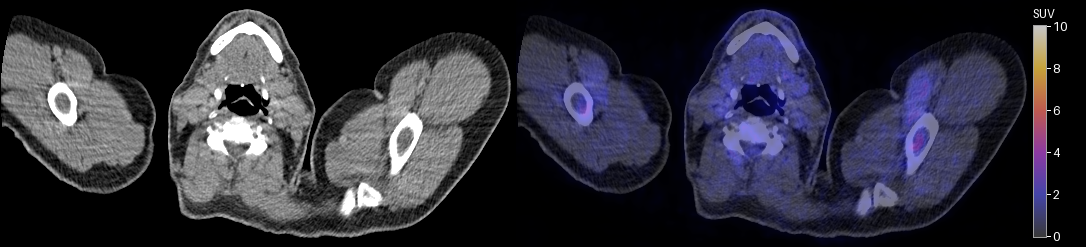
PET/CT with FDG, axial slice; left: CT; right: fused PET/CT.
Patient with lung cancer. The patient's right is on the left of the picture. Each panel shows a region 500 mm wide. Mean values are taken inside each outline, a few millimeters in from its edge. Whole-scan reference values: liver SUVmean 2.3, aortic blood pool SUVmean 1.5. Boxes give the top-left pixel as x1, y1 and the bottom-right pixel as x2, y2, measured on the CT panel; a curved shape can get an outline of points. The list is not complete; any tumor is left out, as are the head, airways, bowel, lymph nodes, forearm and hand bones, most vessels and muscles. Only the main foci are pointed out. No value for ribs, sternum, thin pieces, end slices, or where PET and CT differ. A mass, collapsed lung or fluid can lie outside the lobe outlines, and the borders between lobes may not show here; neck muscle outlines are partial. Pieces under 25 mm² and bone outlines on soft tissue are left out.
Level of the middle cervical spine.
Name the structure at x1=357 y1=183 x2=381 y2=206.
Left scapula, SUVmean 0.7.
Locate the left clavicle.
At x1=341 y1=191 x2=354 y2=213.
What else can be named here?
Left humerus: x1=388 y1=113 x2=422 y2=175; SUVmean 1.9
Left deep back muscles (part): x1=242 y1=160 x2=256 y2=179
Cervical vertebra: x1=208 y1=122 x2=267 y2=153; SUVmean 1.8
Right humerus: x1=48 y1=82 x2=76 y2=125; SUVmean 1.7